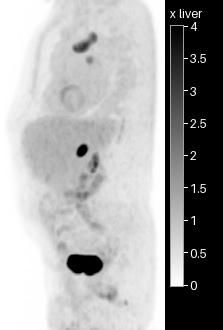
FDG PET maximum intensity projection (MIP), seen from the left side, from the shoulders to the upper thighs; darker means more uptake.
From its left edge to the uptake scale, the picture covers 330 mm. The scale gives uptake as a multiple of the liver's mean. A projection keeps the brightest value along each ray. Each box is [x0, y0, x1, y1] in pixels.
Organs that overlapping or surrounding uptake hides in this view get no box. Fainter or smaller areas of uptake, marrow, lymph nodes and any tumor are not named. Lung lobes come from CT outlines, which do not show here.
Visible uptake, head to foot:
Heart: [37, 74, 106, 125]; peak uptake 1.6 times the liver's mean
Liver: [18, 112, 122, 195]; projected value about 1.1 x the liver's mean
Urinary bladder: [65, 252, 107, 278]; peak above 4 times the liver's mean, the top of the scale
Kidney region: [64, 147, 119, 213]; peak uptake 3.3 times the liver's mean
Focal uptake at the level of the chest, at [72, 32, 97, 53]: peak uptake 3.2 times the liver's mean. Focal uptake at the level of the chest, at [85, 57, 93, 65]: peak uptake 2.0 times the liver's mean.